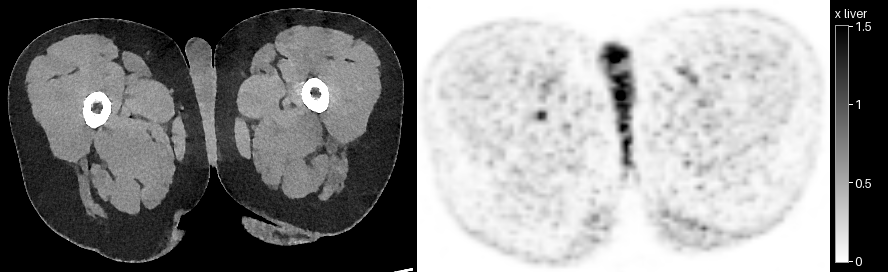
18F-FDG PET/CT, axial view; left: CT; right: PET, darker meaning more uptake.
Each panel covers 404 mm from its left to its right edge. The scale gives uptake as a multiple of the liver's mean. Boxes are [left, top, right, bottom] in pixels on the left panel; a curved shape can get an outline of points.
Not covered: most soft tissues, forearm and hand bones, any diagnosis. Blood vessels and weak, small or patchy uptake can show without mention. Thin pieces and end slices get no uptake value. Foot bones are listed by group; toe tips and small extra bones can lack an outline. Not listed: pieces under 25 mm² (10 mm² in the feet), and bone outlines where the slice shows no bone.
The slice passes through the thighs.
Anatomy and uptake:
Left femur: [301, 76, 329, 110]; mean uptake 0.1 times the liver's
Right femur: [83, 90, 111, 127]; mean uptake 0.2 times the liver's
An area of increased uptake lies between the thighs, covering [184, 45, 215, 132]; peak over 1.5 x liver, where the scale ends. A focus of increased uptake lies between the thighs, at [205, 135, 214, 165]; peak over 1.5 x liver, where the scale ends.